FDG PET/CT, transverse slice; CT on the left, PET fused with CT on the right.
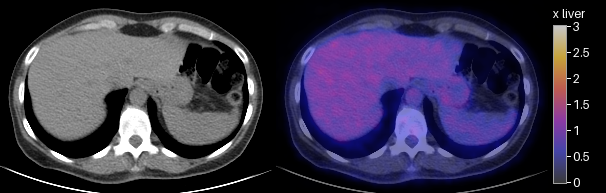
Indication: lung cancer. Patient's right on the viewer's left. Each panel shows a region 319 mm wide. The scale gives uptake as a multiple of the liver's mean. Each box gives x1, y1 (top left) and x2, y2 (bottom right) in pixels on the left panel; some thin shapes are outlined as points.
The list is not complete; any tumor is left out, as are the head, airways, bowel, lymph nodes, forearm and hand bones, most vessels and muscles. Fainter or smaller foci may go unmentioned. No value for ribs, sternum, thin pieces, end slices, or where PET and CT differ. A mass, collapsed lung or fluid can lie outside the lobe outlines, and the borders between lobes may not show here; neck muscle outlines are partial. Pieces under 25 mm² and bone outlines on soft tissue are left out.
Level of the lung bases and upper abdomen.
| Structure | Location | Uptake |
|---|---|---|
| liver | x1=28 y1=32 x2=184 y2=135 | mean uptake on this slice 1.0 times the whole liver's mean |
| left lower lobe | outline 245,82 248,99 243,121 234,136 220,148 200,157 183,157 168,149 151,126 149,99 156,106 158,125 174,140 192,146 212,145 225,140 240,125 245,101 242,87 and x1=219 y1=45 x2=245 y2=75 | - |
| right lower lobe | outline 26,83 31,112 36,122 44,131 62,141 81,140 97,131 108,116 105,100 107,96 114,91 126,90 116,131 107,144 93,154 68,157 59,153 46,145 28,122 25,108 | mean uptake 0.4 times the liver's |
| spleen | x1=163 y1=104 x2=236 y2=142 | mean uptake 0.7 times the liver's |
| stomach | x1=151 y1=63 x2=193 y2=105 | mean uptake 0.8 times the liver's |
| aorta | x1=130 y1=90 x2=147 y2=105 | mean uptake 0.8 times the liver's |
| inferior vena cava | x1=109 y1=77 x2=121 y2=85 | - |
| left deep back muscles | x1=140 y1=154 x2=184 y2=171 | mean uptake 0.3 times the liver's |
| right deep back muscles | x1=90 y1=155 x2=131 y2=171 | mean uptake 0.3 times the liver's |
| vertebra | x1=113 y1=109 x2=157 y2=157 | mean uptake 0.7 times the liver's |
| right ribs | x1=25 y1=47 x2=37 y2=64 and x1=19 y1=83 x2=23 y2=103 and x1=24 y1=119 x2=34 y2=138 and x1=94 y1=146 x2=110 y2=157 and x1=52 y1=151 x2=71 y2=162 | - |
| left ribs | x1=235 y1=49 x2=247 y2=63 and x1=248 y1=79 x2=252 y2=94 and x1=244 y1=105 x2=251 y2=123 and x1=209 y1=143 x2=230 y2=157 and x1=162 y1=149 x2=175 y2=156 | - |